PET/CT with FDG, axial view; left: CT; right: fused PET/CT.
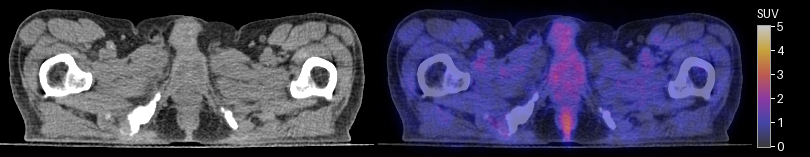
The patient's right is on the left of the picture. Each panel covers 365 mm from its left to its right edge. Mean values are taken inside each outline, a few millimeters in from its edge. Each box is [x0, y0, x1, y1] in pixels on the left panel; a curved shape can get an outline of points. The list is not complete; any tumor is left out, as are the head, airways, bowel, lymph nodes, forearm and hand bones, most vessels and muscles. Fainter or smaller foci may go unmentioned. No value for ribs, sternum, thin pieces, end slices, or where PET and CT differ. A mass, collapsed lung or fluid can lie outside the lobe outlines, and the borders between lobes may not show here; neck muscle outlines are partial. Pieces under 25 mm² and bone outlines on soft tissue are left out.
Pelvic level.
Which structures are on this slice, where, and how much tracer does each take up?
[{"structure": "left gluteus maximus", "location": "[273, 108, 334, 137]", "uptake": "SUVmean about 0.7"}, {"structure": "right gluteus maximus", "location": "[39, 104, 101, 137] and [144, 135, 154, 140]", "uptake": "SUVmean about 0.8"}, {"structure": "left inferior pubic (ischiopubic) ramus and ischium", "location": "[221, 108, 237, 127]"}, {"structure": "right inferior pubic (ischiopubic) ramus and ischium", "location": "outline 156,93 160,97 155,101 151,117 145,123 139,124 137,131 133,132 129,116 136,108 148,105 155,98", "uptake": "SUVmean about 0.7"}, {"structure": "left femur", "location": "[290, 56, 336, 98]", "uptake": "SUVmean about 0.8"}, {"structure": "right femur", "location": "[39, 53, 91, 97]", "uptake": "SUVmean about 0.7"}]